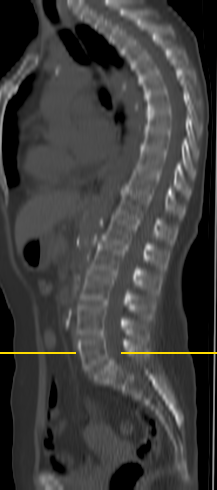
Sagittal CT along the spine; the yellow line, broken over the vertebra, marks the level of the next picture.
The line crosses the L5 vertebral body.
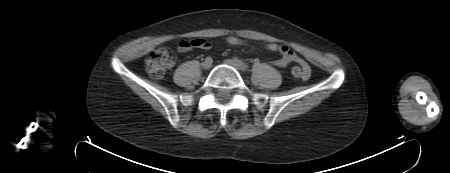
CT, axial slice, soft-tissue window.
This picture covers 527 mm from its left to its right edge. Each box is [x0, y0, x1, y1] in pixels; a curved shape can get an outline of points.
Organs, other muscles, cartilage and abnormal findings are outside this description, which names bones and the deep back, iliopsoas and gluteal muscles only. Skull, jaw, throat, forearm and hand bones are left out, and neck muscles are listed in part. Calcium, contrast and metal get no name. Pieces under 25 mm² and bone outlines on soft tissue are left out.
| Structure | Location |
|---|---|
| L5 vertebra | [204, 65, 246, 88] and outline 211,98 214,103 222,106 227,105 236,98 244,109 229,108 225,112 223,124 221,123 221,111 218,108 203,109 206,102 |
| left ilium | outline 339,69 343,73 343,79 338,87 318,90 291,101 267,127 264,120 272,98 289,96 312,88 326,81 |
| right ilium | outline 114,58 148,85 174,96 178,116 175,124 170,122 163,105 153,95 114,69 |
| sacrum | [254, 95, 267, 104] and [180, 95, 191, 104] and [199, 95, 209, 106] and [238, 95, 246, 105] |
| left deep back muscles | [228, 113, 262, 138] |
| right deep back muscles | [180, 109, 218, 137] |
| left gluteus medius | [278, 89, 331, 121] |
| right gluteus medius | outline 123,77 130,79 153,96 162,106 164,113 160,114 132,91 123,82 |
| left psoas | [250, 64, 279, 88] |
| left iliacus | [281, 88, 300, 94] |
| right psoas | [173, 61, 201, 86] |
| right iliacus | [153, 85, 166, 91] |